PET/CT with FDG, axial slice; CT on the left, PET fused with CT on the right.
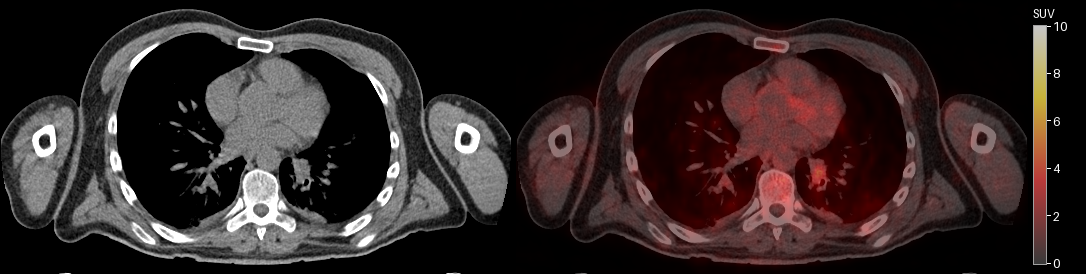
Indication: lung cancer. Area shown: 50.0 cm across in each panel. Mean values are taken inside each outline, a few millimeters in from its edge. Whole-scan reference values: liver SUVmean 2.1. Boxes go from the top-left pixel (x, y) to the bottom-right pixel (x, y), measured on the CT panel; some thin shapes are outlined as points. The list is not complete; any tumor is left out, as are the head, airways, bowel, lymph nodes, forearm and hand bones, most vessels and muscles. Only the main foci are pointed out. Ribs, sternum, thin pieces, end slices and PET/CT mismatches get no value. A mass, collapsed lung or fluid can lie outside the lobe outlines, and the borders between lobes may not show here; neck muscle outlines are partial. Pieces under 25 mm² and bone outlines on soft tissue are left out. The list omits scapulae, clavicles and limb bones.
The slice passes through the chest.
Outlined structures:
Left lower lobe: (280, 146) to (387, 222); SUVmean 1.2, below the liver
Right lower lobe: (121, 137) to (243, 230); SUVmean 1.0, below the liver
Right middle lobe: (118, 49) to (251, 154); SUVmean 0.7, well below the liver
Left upper lobe: (284, 49) to (390, 162); SUVmean 0.5, well below the liver
Right upper lobe: (146, 34) to (250, 57)
Myocardium: (277, 84) to (331, 142); SUVmean 1.9, similar to the liver
Left atrium: (226, 120) to (293, 151); SUVmean 1.5, below the liver
Right atrium: (204, 72) to (237, 123); SUVmean 1.4, below the liver
Left ventricle: (272, 98) to (316, 133); SUVmean 2.3, similar to the liver
Right ventricle: (249, 58) to (303, 93); SUVmean 1.3, below the liver
Aorta: (238, 87) to (270, 117) and (257, 147) to (280, 170); SUVmean 1.6, below the liver
Left deep back muscles: (264, 226) to (303, 248); SUVmean 0.8
Right deep back muscles: (215, 226) to (256, 248); SUVmean 1.0
Sternum: (238, 37) to (272, 52)
Vertebrae (parts of two levels): (228, 169) to (294, 231) and (257, 228) to (265, 237); SUVmean 2.6
Right ribs: (129, 44) to (156, 70) and (109, 115) to (116, 133) and (111, 152) to (120, 171) and (121, 181) to (136, 205) and (227, 199) to (243, 223) and (152, 224) to (193, 242)
Left ribs: (369, 75) to (387, 103) and (391, 132) to (397, 148) and (388, 163) to (397, 177) and (377, 187) to (391, 205) and (279, 201) to (286, 210) and (340, 215) to (370, 236)
A focus of increased uptake lies in the chest, left of the midline, next to the left lower lobe, at (296, 166) to (309, 185); peak SUV 4.5 in this picture.